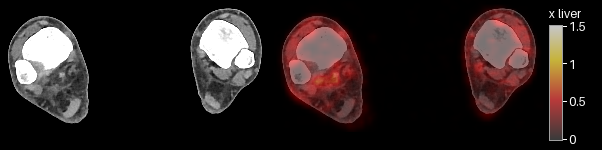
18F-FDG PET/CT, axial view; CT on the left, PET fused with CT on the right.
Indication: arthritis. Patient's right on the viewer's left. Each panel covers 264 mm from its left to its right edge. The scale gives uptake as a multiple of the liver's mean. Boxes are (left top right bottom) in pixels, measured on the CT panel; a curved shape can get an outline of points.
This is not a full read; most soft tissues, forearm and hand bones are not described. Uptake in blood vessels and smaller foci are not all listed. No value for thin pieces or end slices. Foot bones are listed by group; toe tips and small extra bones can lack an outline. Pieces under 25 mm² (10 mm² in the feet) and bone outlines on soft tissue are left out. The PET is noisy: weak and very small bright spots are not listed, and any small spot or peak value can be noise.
Ankle or foot level.
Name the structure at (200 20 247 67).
Left tibia, mean uptake 0.1 times the liver's.
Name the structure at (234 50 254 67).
Left fibula, mean uptake 0.1 times the liver's.
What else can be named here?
Right fibula: (16 59 38 84); mean uptake 0.1 times the liver's
Right tibia: (22 27 72 72); mean uptake 0.1 times the liver's